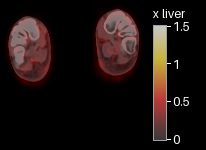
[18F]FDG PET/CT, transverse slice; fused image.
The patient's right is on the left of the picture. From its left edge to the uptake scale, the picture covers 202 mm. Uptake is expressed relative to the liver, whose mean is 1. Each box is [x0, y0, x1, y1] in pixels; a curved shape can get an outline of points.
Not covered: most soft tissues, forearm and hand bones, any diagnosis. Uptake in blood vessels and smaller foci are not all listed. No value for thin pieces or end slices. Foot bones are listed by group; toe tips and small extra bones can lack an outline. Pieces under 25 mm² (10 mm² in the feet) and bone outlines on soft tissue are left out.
The slice passes through the ankles or feet.
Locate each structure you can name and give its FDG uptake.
On this slice:
- Right tarsal and metatarsal bones: [11, 19, 39, 65]
- Left tarsal bones: [104, 11, 135, 53]; mean uptake 0.1 times the liver's